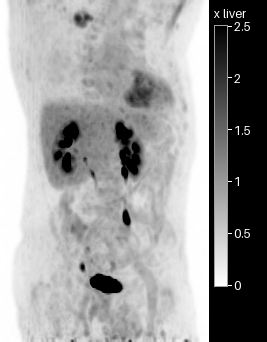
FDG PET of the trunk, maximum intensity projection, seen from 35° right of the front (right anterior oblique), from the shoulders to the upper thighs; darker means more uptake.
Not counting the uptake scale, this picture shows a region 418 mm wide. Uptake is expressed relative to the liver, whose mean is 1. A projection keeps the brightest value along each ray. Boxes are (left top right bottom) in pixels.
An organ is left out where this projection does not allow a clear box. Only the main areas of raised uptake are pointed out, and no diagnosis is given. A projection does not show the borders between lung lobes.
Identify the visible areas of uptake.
| Structure | Location | Uptake |
|---|---|---|
| heart | (93 64 173 115) | up to 2.2 x liver |
| liver | (38 99 163 195) | around 1.1 on the scale as projected |
| right kidney | (45 116 88 185) | peak above the display maximum of 2.5 x liver |
| left kidney | (108 121 146 187) | peak above the display maximum of 2.5 x liver |
| bladder | (87 274 125 295) | peak above the display maximum of 2.5 x liver |
There is a focus of increased uptake in the right lung field, in or next to the upper lobe of the right lung (up to 2.2 x liver), at (73 11 93 27).
Further increased uptake at (80 264 85 270) (peak above the display maximum of 2.5 x liver) lies outside the named organs, though on this projection it may overlap them. There is also increased uptake at (121 209 131 225) on this projection (peak above the display maximum of 2.5 x liver).